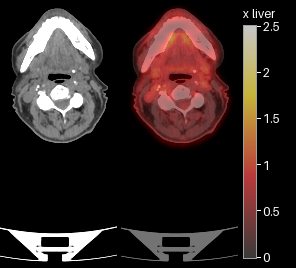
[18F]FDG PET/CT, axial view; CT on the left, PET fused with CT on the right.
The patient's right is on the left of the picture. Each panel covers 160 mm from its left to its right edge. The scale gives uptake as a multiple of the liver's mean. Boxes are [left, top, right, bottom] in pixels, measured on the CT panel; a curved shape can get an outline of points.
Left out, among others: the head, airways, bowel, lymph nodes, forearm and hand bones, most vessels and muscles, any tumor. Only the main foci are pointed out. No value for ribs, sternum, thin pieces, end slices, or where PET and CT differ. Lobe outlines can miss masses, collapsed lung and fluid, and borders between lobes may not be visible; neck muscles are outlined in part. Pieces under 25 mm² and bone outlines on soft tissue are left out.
Level of the middle cervical spine.
Cervical vertebrae (parts of two levels) [51, 85, 68, 98] and [38, 90, 53, 109] and [53, 93, 82, 115] and [70, 99, 75, 104]: about 0.4 x liver.